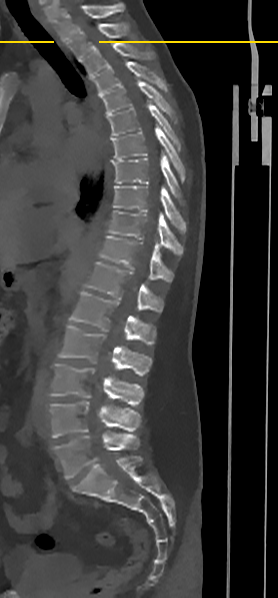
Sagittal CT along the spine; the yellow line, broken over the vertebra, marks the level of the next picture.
The line crosses the T2 vertebral body.
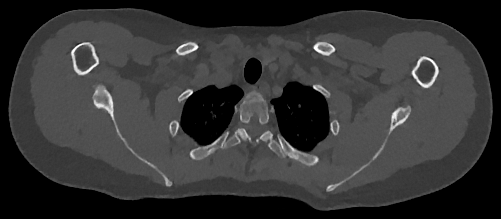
CT, axial slice, bone window.
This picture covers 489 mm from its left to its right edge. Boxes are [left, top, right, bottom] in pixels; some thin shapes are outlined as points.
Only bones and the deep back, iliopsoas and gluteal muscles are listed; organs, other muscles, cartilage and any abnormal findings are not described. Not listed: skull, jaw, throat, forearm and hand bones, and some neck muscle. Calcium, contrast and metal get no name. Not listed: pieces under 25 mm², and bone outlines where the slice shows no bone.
T2 at [240, 96, 268, 124]. Part of T3 at outline 242,128 254,146 268,131 284,156 282,158 260,144 249,162 249,146 245,142 223,147 235,135 235,131. Left rib 1 at [313, 84, 330, 96]. Left rib 2: [331, 120, 340, 134]. The left rib 3 is at outline 278,136 302,154 315,155 318,157 318,162 305,165 300,160 286,154 278,142. Right rib 1 at [178, 89, 192, 100]. Right rib 2 at [168, 120, 178, 136]. Right rib 3: outline 226,133 229,136 221,147 201,159 191,159 188,156 191,149 206,146. Left clavicle: [311, 40, 334, 55]. Right clavicle: [177, 40, 201, 55]. Left humerus: [412, 56, 439, 87]. The right humerus is at [71, 42, 98, 75]. Left scapula: outline 408,106 410,115 407,121 402,127 394,129 379,156 356,176 334,190 329,190 329,186 348,179 377,155 388,136 392,114 397,109. Right scapula: outline 99,90 112,99 116,127 127,145 137,156 155,166 170,184 163,184 156,171 128,151 120,141 110,116 94,107 93,94. The left paraspinal muscles are at [254, 151, 281, 176]. Right paraspinal muscles: [216, 146, 246, 173].